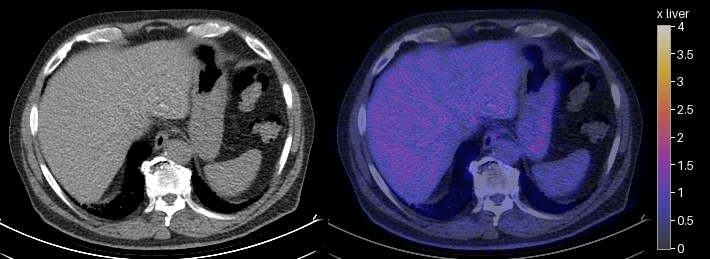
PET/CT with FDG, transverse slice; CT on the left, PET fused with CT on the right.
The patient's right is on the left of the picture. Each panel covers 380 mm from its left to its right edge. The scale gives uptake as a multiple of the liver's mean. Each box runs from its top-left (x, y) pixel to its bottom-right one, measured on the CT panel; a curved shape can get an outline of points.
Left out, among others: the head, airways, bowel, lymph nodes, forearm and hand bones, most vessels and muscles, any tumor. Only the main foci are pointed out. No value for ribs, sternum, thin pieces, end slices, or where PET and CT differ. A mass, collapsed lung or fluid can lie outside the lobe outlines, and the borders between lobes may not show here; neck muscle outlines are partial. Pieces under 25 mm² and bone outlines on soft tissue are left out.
Level of the lung bases and upper abdomen.
| Structure | Location | Uptake |
|---|---|---|
| liver | (38, 40) to (199, 203) | here 0.9 times the whole liver's mean |
| left lower lobe | outline (195, 172) (209, 191) (221, 201) (236, 205) (256, 199) (232, 212) (211, 209) (196, 194) (192, 178) | - |
| right lower lobe | outline (136, 143) (145, 143) (150, 147) (150, 153) (137, 166) (144, 179) (140, 203) (132, 212) (117, 219) (100, 217) (90, 212) (88, 209) (109, 204) (123, 191) (127, 180) (129, 155) | mean uptake 0.4 times the liver's |
| spleen | (204, 149) to (261, 196) | mean uptake 0.7 times the liver's |
| stomach | (188, 42) to (227, 160) | mean uptake 0.8 times the liver's |
| aorta | (164, 138) to (192, 163) | mean uptake 0.7 times the liver's |
| inferior vena cava | (129, 120) to (147, 139) | - |
| left deep back muscles | (172, 213) to (217, 233) | mean uptake 0.5 times the liver's |
| right deep back muscles | (125, 214) to (164, 236) | mean uptake 0.5 times the liver's |
| vertebrae (parts of three levels) | (147, 162) to (187, 195) and (175, 197) to (183, 203) and (157, 199) to (162, 203) and (155, 203) to (184, 215) and (166, 216) to (170, 224) | - |
| right ribs | (43, 61) to (58, 77) and (31, 108) to (36, 134) and (41, 166) to (70, 206) and (144, 189) to (154, 212) | - |
| left ribs | (255, 45) to (270, 59) and (284, 85) to (291, 106) and (279, 137) to (291, 172) and outline (189, 188) (191, 200) (199, 207) (215, 216) (197, 212) (189, 205) (184, 196) | - |